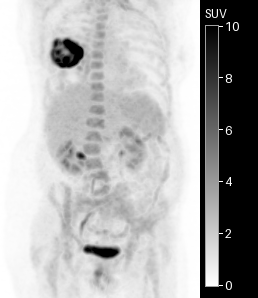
FDG PET maximum intensity projection (MIP), right anterior oblique view, rotated 25°, from the shoulders to the upper thighs; darker means more uptake.
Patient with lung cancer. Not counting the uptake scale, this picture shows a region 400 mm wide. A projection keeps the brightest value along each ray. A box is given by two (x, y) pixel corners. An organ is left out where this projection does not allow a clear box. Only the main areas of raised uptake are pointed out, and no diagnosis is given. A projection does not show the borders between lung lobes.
[{"structure": "liver", "location": "(44, 78)-(150, 168)", "uptake": "projected value about SUV 2.4"}, {"structure": "spleen", "location": "(115, 90)-(167, 142)", "uptake": "projected value about SUV 2.6"}, {"structure": "left kidney", "location": "(114, 119)-(149, 175)", "uptake": "peak SUV 5.6 in this picture"}, {"structure": "right kidney", "location": "(51, 134)-(90, 177)", "uptake": "peak SUV 9.3 in this picture"}, {"structure": "urinary bladder", "location": "(80, 243)-(122, 261)", "uptake": "peak over SUV 10, where the scale ends"}]
An area of increased uptake lies in the chest, right of the midline, covering (49, 36)-(86, 68); peak over SUV 10, where the scale ends. A focus of increased uptake lies in the lower neck, left of the midline, at (117, 0)-(127, 10); peak SUV 3.8 in this picture. A focus of increased uptake lies over the right deep back muscles, at (84, 53)-(90, 75); peak SUV 3.4 in this picture.
Further areas of uptake project over the abdomen or pelvis at (79, 213)-(91, 228) and (93, 269)-(103, 277); brightest of these: peak SUV 5.6 in this picture.